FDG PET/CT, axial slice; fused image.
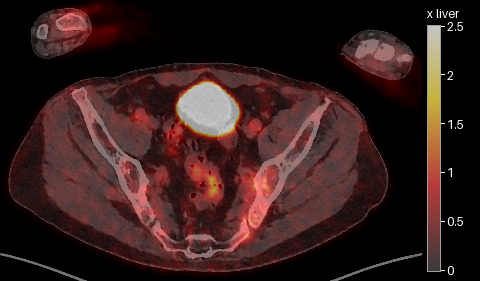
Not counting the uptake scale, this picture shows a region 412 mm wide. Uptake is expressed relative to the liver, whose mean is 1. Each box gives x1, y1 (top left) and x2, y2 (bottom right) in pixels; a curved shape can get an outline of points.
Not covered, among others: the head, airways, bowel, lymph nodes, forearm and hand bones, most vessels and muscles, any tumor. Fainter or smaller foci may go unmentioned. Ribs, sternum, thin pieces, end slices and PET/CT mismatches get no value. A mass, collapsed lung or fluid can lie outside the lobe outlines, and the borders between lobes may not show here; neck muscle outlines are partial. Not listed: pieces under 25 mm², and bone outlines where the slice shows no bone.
Pelvis.
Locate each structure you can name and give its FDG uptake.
[{"structure": "bladder", "location": "x1=180 y1=82 x2=230 y2=126", "uptake": "peak above the display maximum of 2.5 x liver"}, {"structure": "left iliac artery", "location": "x1=253 y1=119 x2=261 y2=127"}, {"structure": "right iliac artery", "location": "x1=134 y1=108 x2=146 y2=119"}, {"structure": "left iliac vein", "location": "x1=245 y1=122 x2=258 y2=138"}, {"structure": "right iliac vein", "location": "x1=145 y1=115 x2=158 y2=128"}, {"structure": "left gluteus maximus", "location": "outline 345,180 350,183 349,193 329,215 264,250 242,255 241,248 245,243", "uptake": "about 0.2 x liver"}, {"structure": "right gluteus maximus", "location": "outline 47,168 103,200 134,225 146,229 160,243 160,253 134,247 62,207 45,185", "uptake": "about 0.2 x liver"}, {"structure": "left gluteus medius", "location": "outline 347,117 357,122 349,167 323,190 297,204 284,205 284,200 301,177 327,159 338,145 339,129", "uptake": "about 0.2 x liver"}, {"structure": "right gluteus medius", "location": "outline 51,111 63,115 70,144 106,180 116,192 116,198 68,178 50,164 47,158 47,115", "uptake": "about 0.3 x liver"}, {"structure": "left gluteus minimus", "location": "outline 330,111 337,112 341,122 329,147 303,176 288,181 290,172 318,139 322,119", "uptake": "about 0.2 x liver"}, {"structure": "right gluteus minimus", "location": "outline 68,103 75,106 90,141 113,169 113,181 97,170 73,138 64,111", "uptake": "about 0.2 x liver"}, {"structure": "left iliopsoas muscle", "location": "x1=259 y1=97 x2=313 y2=156", "uptake": "about 0.3 x liver"}, {"structure": "right iliopsoas muscle", "location": "x1=94 y1=99 x2=149 y2=154", "uptake": "about 0.3 x liver"}, {"structure": "left iliac bone", "location": "outline 321,105 325,109 319,116 307,155 290,171 280,192 265,208 259,224 252,226 251,213 258,198 257,176 261,165 284,150 300,125", "uptake": "about 0.5 x liver"}, {"structure": "right iliac bone", "location": "outline 77,88 84,88 88,101 116,143 139,162 145,179 142,195 150,213 147,221 140,218 132,200 123,192 116,171 93,143 82,110 73,97", "uptake": "about 0.4 x liver"}, {"structure": "sacrum", "location": "outline 243,223 248,230 244,239 230,252 217,250 208,258 188,258 182,250 168,252 152,230 175,242 198,236 227,242 243,232", "uptake": "about 0.3 x liver"}]